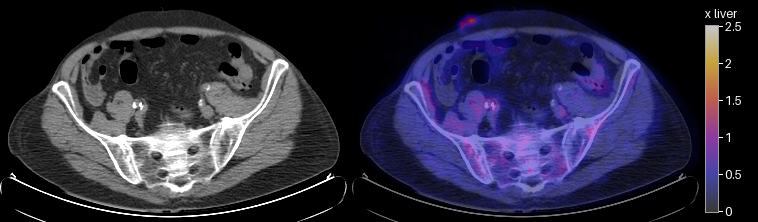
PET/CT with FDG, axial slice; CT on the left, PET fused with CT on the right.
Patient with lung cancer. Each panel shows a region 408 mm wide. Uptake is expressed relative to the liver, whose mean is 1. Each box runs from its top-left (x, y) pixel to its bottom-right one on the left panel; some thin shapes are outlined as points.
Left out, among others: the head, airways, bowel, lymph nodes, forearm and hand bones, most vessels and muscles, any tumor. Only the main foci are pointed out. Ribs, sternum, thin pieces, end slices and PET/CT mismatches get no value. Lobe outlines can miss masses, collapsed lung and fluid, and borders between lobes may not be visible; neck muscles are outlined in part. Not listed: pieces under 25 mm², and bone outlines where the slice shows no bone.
Pelvic level.
| Structure | Location | Uptake |
|---|---|---|
| left iliac artery | (203, 85) to (208, 90) | - |
| right iliac artery | (133, 100) to (140, 107) | - |
| left iliac vein | (201, 105) to (212, 117) | - |
| right iliac vein | (135, 110) to (142, 121) | - |
| left deep back muscles | (193, 185) to (202, 192) | - |
| right deep back muscles | (152, 185) to (173, 196) | - |
| left gluteus maximus | outline (280, 142) (288, 142) (290, 145) (290, 149) (281, 159) (228, 187) (215, 189) (214, 182) (219, 176) | mean uptake 0.3 times the liver's |
| right gluteus maximus | outline (67, 155) (77, 156) (105, 169) (140, 189) (146, 196) (133, 196) (84, 176) (66, 163) | mean uptake 0.5 times the liver's |
| left gluteus medius | outline (289, 77) (295, 82) (298, 96) (294, 123) (285, 132) (263, 142) (250, 153) (240, 155) (239, 149) (244, 138) (271, 112) (285, 80) | mean uptake 0.4 times the liver's |
| right gluteus medius | (42, 100) to (109, 164) | mean uptake 0.4 times the liver's |
| left gluteus minimus | outline (277, 89) (277, 97) (270, 112) (259, 121) (254, 122) (267, 106) | - |
| left iliopsoas | (206, 71) to (269, 116) | mean uptake 0.5 times the liver's |
| right iliopsoas | (89, 92) to (133, 134) and (75, 102) to (81, 115) | mean uptake 0.7 times the liver's |
| left ilium | outline (279, 59) (287, 67) (279, 76) (269, 100) (246, 126) (227, 162) (218, 167) (213, 154) (213, 143) (223, 119) (242, 117) (261, 102) (267, 91) (274, 62) | mean uptake 0.6 times the liver's |
| right ilium | outline (61, 81) (68, 85) (74, 109) (87, 126) (107, 136) (123, 136) (122, 144) (136, 165) (136, 183) (129, 182) (119, 173) (105, 146) (77, 122) (53, 91) (53, 86) | mean uptake 0.7 times the liver's |
| sacrum | (123, 124) to (218, 191) | mean uptake 0.6 times the liver's |